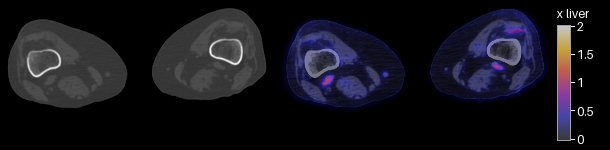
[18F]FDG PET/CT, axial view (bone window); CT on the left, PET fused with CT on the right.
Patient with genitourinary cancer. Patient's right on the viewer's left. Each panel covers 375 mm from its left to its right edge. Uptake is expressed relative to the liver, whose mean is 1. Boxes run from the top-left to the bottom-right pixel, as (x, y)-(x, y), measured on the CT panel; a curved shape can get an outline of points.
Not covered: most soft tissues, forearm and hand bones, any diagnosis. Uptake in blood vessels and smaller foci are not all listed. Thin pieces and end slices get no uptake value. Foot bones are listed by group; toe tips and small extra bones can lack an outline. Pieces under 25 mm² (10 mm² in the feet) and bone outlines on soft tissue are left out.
The slice passes through the thighs.
Structures:
- Left femur: (209, 39)-(242, 65); about 0.1 x liver
- Right femur: (26, 49)-(61, 77); about 0.1 x liver